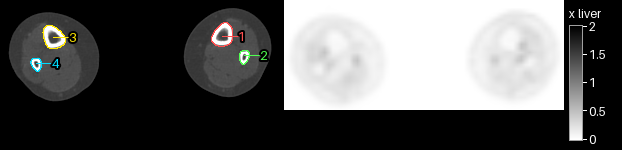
18F-FDG PET/CT, axial slice (bone window); left: CT; right: PET, darker meaning more uptake.
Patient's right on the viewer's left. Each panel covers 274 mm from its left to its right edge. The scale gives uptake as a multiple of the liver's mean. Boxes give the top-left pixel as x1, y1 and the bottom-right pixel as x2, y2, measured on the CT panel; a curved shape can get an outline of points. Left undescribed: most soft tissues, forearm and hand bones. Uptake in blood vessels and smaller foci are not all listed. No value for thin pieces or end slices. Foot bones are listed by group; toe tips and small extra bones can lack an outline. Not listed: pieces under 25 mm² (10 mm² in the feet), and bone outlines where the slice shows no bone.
The slice passes through the lower legs.
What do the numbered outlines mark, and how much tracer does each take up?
1: left tibia, mean uptake 0.1 times the liver's
2: left fibula
3: right tibia, mean uptake 0.1 times the liver's
4: right fibula